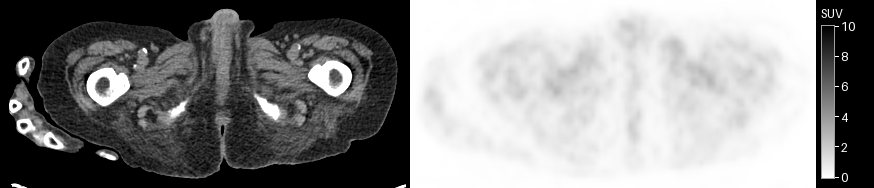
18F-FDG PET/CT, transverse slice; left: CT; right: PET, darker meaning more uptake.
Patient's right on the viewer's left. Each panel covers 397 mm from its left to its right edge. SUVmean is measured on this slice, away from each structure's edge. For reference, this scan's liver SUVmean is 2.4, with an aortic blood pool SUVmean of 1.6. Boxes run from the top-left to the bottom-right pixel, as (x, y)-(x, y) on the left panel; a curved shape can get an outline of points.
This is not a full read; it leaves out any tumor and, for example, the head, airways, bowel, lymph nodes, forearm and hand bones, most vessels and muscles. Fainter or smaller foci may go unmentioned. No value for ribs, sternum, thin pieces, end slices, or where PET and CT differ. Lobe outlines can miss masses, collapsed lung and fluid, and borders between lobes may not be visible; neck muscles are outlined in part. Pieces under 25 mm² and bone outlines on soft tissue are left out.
Pelvic level.
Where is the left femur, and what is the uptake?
At (309, 60)-(351, 96); SUVmean 1.4.
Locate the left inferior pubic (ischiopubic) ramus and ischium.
At (254, 95)-(279, 119).
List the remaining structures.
Right femur: (87, 67)-(128, 105); SUVmean 1.4
Right inferior pubic (ischiopubic) ramus and ischium: (170, 102)-(186, 118)
Right gluteus maximus: (108, 114)-(179, 161); SUVmean 0.8
Left gluteus maximus: (270, 103)-(344, 151); SUVmean 1.0